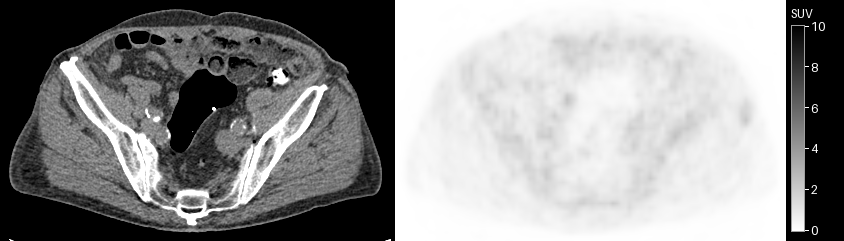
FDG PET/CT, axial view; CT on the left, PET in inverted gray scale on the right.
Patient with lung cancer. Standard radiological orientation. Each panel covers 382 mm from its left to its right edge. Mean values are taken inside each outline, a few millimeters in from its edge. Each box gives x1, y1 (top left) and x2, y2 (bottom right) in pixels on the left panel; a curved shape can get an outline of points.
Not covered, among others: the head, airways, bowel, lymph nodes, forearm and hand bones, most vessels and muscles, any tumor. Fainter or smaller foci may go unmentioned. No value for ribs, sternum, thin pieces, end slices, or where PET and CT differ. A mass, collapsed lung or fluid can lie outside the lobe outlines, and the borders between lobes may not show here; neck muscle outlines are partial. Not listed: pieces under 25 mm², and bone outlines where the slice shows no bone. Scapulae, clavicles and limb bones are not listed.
The slice passes through the pelvis.
On this slice:
Left iliac artery: x1=251 y1=123 x2=256 y2=131
Right iliac artery: x1=145 y1=106 x2=161 y2=120
Left iliac vein: x1=225 y1=135 x2=245 y2=145
Right iliac vein: x1=142 y1=119 x2=158 y2=132
Left deep back muscles: x1=211 y1=216 x2=218 y2=220
Left gluteus maximus: outline 343,164 353,167 352,179 345,185 240,217 240,210 283,184 319,175; SUVmean about 0.6
Right gluteus maximus: outline 45,149 138,196 152,210 152,215 145,217 54,182 43,166 42,150; SUVmean about 0.6
Left gluteus medius: x1=279 y1=101 x2=358 y2=175; SUVmean about 0.8
Right gluteus medius: x1=39 y1=93 x2=119 y2=175; SUVmean about 0.7
Left gluteus minimus: outline 330,92 338,93 341,100 327,126 309,145 290,151 291,144 310,128 323,99; SUVmean about 0.8
Right gluteus minimus: outline 60,78 67,81 76,102 104,133 107,143 99,142 89,134 71,114 60,94; SUVmean about 0.8
Left iliopsoas: x1=246 y1=72 x2=318 y2=126; SUVmean about 1.0
Right iliopsoas: x1=88 y1=75 x2=148 y2=125; SUVmean about 0.8
Left hip bone: outline 311,86 325,86 312,120 285,147 255,194 247,202 242,202 254,149 262,136; SUVmean about 1.5
Right hip bone: outline 74,56 76,68 105,108 139,136 136,143 144,161 145,180 145,189 139,194 129,182 108,135 86,114 68,76 60,68 60,64; SUVmean about 1.4
Sacrum: outline 140,138 147,139 155,149 156,171 161,176 155,188 168,201 173,201 182,190 202,190 207,192 211,201 222,200 233,189 243,156 252,149 238,205 219,211 213,209 197,217 191,225 175,209 162,208 148,199 146,163; SUVmean about 1.3